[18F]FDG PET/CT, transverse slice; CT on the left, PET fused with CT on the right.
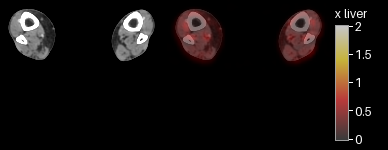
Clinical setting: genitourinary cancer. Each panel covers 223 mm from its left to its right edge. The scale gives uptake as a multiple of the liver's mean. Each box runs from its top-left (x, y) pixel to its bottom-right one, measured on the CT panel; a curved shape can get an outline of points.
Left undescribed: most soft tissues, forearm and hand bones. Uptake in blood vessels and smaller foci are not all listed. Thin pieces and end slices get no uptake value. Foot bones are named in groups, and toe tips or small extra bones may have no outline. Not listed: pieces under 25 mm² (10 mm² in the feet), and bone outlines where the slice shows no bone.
Lower legs.
| Structure | Location | Uptake |
|---|---|---|
| left fibula | (137, 33) to (146, 43) | - |
| right fibula | (16, 35) to (26, 44) | - |
| left tibia | (123, 11) to (142, 31) | mean uptake 0.1 times the liver's |
| right tibia | (20, 12) to (38, 30) | mean uptake 0.1 times the liver's |